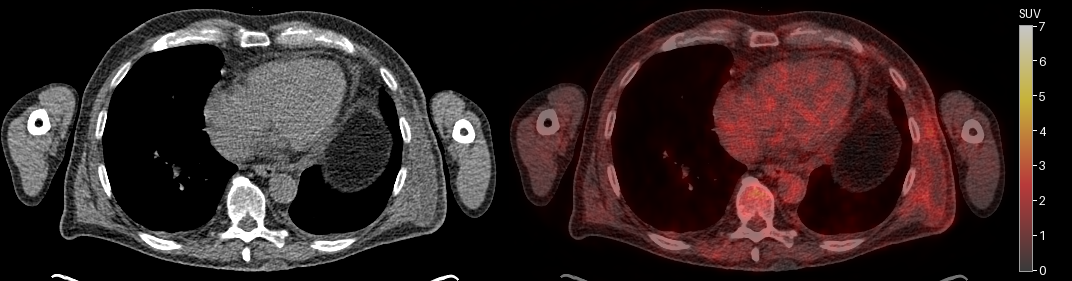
[18F]FDG PET/CT, axial slice; left: CT; right: fused PET/CT.
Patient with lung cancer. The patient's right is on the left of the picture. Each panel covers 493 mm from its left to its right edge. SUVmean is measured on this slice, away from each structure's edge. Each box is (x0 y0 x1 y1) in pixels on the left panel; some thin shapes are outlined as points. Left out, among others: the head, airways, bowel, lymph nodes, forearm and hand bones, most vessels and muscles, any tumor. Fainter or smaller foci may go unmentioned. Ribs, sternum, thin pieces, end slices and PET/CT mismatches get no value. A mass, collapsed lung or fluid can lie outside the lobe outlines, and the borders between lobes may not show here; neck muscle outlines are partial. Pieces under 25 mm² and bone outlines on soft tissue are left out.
Thoracic level.
Outlined structures:
Left lower lobe: outline 394,119 397,119 402,140 399,168 390,195 376,218 356,230 330,235 317,235 298,227 289,215 289,208 297,198 301,174 317,166 323,181 337,191 354,192 367,188 388,167 394,147 394,134 388,120; SUVmean 0.5
Right lower lobe: (103 112 236 233); SUVmean 0.3
Right middle lobe: (107 45 222 136); SUVmean 0.3
Left upper lobe: (380 91 396 119)
Myocardium: outline 323,62 334,63 344,71 347,98 323,144 300,153 289,146 308,139 328,115 340,88 337,74 328,70 312,79 280,117 274,133 266,119 295,80; SUVmean 1.3
Right atrium: (203 88 263 156); SUVmean 1.6
Left ventricle: (275 71 339 145); SUVmean 1.6
Right ventricle: (234 56 323 121); SUVmean 1.5
Aorta: (269 174 297 204); SUVmean 1.9
Inferior vena cava: (217 149 248 159)
Left deep back muscles: (252 242 307 261); SUVmean 0.9
Right deep back muscles: (194 240 242 259); SUVmean 1.3
Left humerus: (453 119 474 143); SUVmean 0.8
Right humerus: (27 109 49 135); SUVmean 0.5
Sternum: (240 31 269 46)
Vertebrae (parts of two levels): (215 181 283 247) and (243 246 248 259); SUVmean 2.2
Right ribs: (154 39 164 50) and (111 63 128 87) and (97 112 105 138) and (100 166 110 196) and (141 234 180 248)
Left ribs: (335 35 353 51) and (381 69 396 90) and (400 119 410 142) and (394 169 405 195) and (311 240 353 250)